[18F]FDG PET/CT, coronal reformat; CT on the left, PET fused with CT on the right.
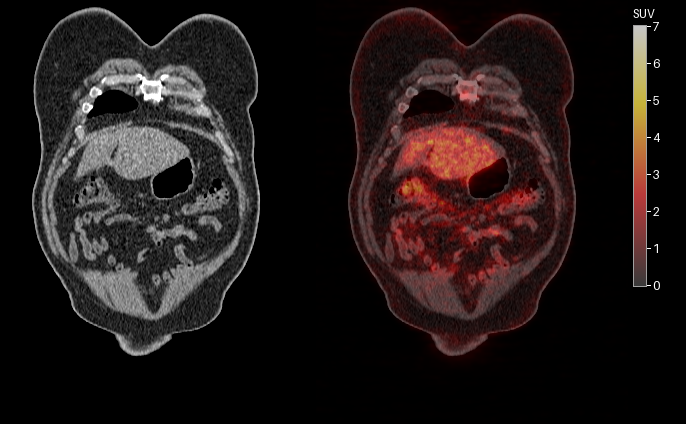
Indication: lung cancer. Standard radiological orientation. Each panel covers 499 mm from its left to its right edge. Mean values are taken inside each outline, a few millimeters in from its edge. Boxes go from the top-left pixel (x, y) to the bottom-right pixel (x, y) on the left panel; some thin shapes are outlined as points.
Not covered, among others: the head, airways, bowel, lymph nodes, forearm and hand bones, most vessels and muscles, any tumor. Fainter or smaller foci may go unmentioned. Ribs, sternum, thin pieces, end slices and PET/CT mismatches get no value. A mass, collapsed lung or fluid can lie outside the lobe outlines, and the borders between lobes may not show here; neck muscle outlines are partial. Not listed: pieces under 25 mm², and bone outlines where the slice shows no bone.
The plane lies in the front part of the trunk.
Liver, (76, 126) to (189, 179), SUVmean about 2.5. Right middle lobe, (88, 92) to (135, 115), SUVmean about 0.2. The stomach is at (150, 158) to (194, 200), SUVmean about 0.6. The sternum is at (140, 77) to (161, 102). Right ribs: (90, 88) to (98, 97) and (82, 103) to (92, 112).